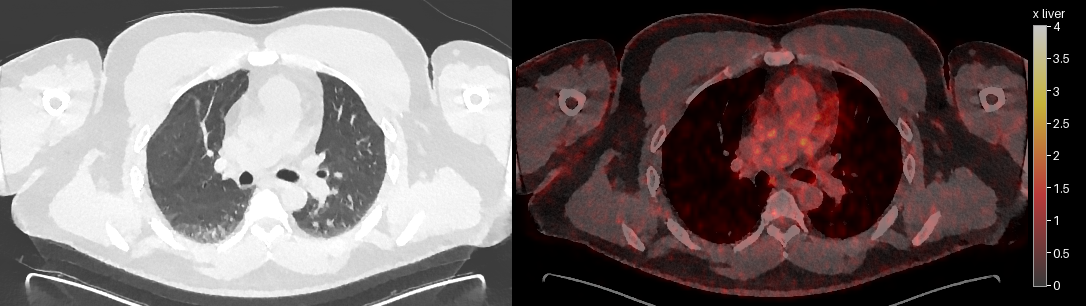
PET/CT with FDG, axial slice (lung window); CT on the left, PET fused with CT on the right.
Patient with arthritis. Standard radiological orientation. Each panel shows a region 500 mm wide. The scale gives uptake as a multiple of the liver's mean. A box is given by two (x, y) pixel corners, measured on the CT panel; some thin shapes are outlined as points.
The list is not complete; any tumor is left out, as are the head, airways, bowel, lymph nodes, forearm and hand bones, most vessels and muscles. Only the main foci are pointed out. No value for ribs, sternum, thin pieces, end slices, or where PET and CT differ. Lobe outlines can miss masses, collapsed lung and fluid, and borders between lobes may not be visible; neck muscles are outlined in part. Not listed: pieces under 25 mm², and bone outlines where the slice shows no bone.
Chest.
| Structure | Location | Uptake |
|---|---|---|
| left lower lobe | (293, 193)-(360, 239) | mean uptake 0.4 times the liver's |
| right lower lobe | (164, 185)-(255, 244) | mean uptake 0.3 times the liver's |
| right middle lobe | (155, 124)-(185, 170) | - |
| left upper lobe | (315, 71)-(386, 219) | mean uptake 0.3 times the liver's |
| right upper lobe | (146, 68)-(248, 215) | mean uptake 0.2 times the liver's |
| aorta | (238, 117)-(268, 144) and (281, 185)-(306, 210) | mean uptake 1.0 times the liver's |
| pulmonary artery | (238, 75)-(300, 170) and (308, 178)-(322, 191) | mean uptake 1.0 times the liver's |
| left deep back muscles | (274, 237)-(314, 264) | mean uptake 0.3 times the liver's |
| right deep back muscles | (224, 237)-(263, 264) | mean uptake 0.4 times the liver's |
| left humerus | (464, 85)-(489, 110) | mean uptake 0.4 times the liver's |
| right humerus | (41, 88)-(69, 115) | mean uptake 0.3 times the liver's |
| left scapula | outline (421, 213) (423, 213) (423, 218) (415, 233) (406, 242) (399, 244) (398, 239) (411, 220) | - |
| right scapula | (107, 226)-(126, 248) | - |
| sternum | (247, 50)-(278, 65) | - |
| vertebrae (parts of two levels) | (250, 191)-(283, 219) and (252, 225)-(261, 230) and (273, 225)-(281, 230) and (252, 229)-(283, 245) | - |
| right ribs | (171, 78)-(199, 102) and (135, 125)-(148, 151) and (131, 166)-(142, 196) and (217, 213)-(251, 250) and (151, 218)-(183, 248) | - |
| left ribs | (329, 69)-(362, 94) and (381, 118)-(396, 139) and (388, 154)-(397, 182) and (355, 206)-(380, 239) and (282, 214)-(290, 230) | - |